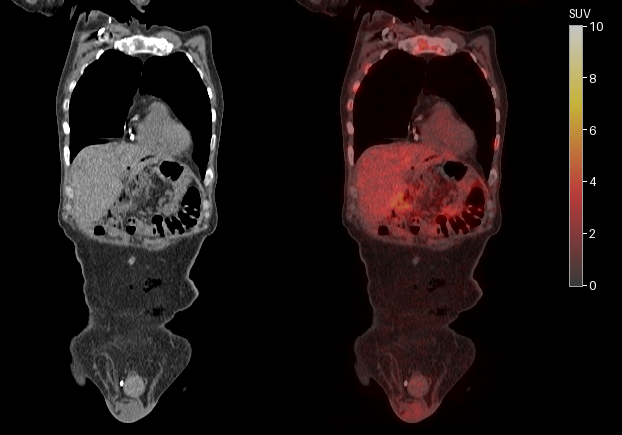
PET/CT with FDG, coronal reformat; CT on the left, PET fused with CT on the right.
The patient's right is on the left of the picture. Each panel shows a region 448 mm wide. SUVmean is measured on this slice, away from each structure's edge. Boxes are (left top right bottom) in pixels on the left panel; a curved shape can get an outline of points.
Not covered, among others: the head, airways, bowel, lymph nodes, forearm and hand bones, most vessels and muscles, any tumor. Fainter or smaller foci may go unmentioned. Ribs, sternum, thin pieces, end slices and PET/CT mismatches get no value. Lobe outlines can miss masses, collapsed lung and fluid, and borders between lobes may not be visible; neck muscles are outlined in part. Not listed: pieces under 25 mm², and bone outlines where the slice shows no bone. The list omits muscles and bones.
The plane lies in the front part of the trunk.
Outlined structures:
- Liver: (70 142 165 230); SUVmean 2.7
- Right lower lobe: outline 89,139 108,140 96,141 95,143 85,143 77,150 70,160 70,146 88,141
- Right middle lobe: (68 99 128 145); SUVmean 0.3, well below the liver
- Left upper lobe: (140 52 210 175); SUVmean 0.3, well below the liver
- Right upper lobe: (71 51 141 104); SUVmean 0.3, well below the liver
- Stomach: (154 159 187 183); SUVmean 0.3, well below the liver
- Myocardium: (166 122 192 149); SUVmean 1.4, below the liver
- Left ventricle: (178 131 185 143)
- Right ventricle: (134 101 180 153); SUVmean 1.5, below the liver